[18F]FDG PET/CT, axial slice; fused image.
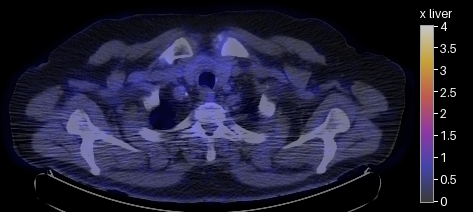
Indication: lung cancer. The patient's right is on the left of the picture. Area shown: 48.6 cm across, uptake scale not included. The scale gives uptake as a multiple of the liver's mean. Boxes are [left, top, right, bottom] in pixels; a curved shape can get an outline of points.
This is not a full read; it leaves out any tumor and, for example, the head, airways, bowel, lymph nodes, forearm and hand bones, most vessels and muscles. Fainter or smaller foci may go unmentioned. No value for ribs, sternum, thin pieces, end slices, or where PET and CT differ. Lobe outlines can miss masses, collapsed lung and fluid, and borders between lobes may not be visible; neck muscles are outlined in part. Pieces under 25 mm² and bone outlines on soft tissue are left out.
Level of the thoracic inlet.
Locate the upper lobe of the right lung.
At [151, 102, 173, 128].
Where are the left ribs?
At [258, 96, 273, 116] and [231, 125, 265, 142].
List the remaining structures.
Left clavicle: [221, 38, 248, 56]; about 0.3 x liver
Left paraspinal muscles: [216, 139, 241, 163]; about 0.4 x liver
Left scapula: outline 334,108 341,109 347,115 349,126 334,135 335,153 324,171 318,172 324,152 322,140 312,138 291,145 302,134 323,123; about 0.3 x liver
Right paraspinal muscles: [178, 138, 204, 161]; about 0.3 x liver
Right clavicle: [159, 38, 192, 61]; about 0.3 x liver
Vertebrae (parts of two levels): [195, 103, 224, 121] and [214, 121, 237, 141] and [180, 123, 203, 137] and [201, 133, 216, 144] and [206, 149, 213, 160]; about 0.6 x liver
Right ribs: [145, 90, 158, 110] and [168, 118, 191, 131] and [141, 129, 164, 141]
Left lobe of the thyroid: [207, 59, 229, 85]; about 0.6 x liver
Sternum: [215, 35, 222, 43]
Right lobe of the thyroid: [184, 58, 206, 84]; about 0.7 x liver
Right scapula: outline 75,110 83,111 93,124 102,127 124,145 105,141 96,143 93,148 94,162 99,170 96,174 91,171 80,152 82,138 70,133 66,127 69,116; about 0.4 x liver